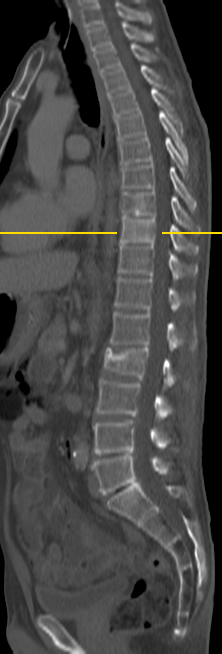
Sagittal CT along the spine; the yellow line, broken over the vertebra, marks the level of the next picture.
The line runs through the body of T10.
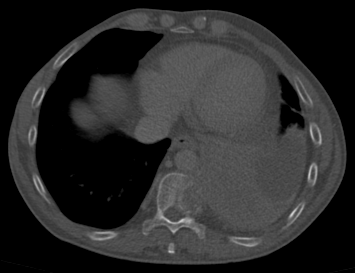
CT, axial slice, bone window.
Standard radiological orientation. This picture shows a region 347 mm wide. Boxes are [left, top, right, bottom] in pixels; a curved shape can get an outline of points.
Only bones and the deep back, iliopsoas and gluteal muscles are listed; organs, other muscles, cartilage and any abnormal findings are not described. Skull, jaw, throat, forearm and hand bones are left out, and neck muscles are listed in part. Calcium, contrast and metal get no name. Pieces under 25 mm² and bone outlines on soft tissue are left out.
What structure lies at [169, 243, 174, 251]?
Part of T9.
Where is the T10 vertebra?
At [143, 172, 205, 236].
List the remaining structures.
Left 10th rib: [229, 237, 262, 246]
Left 8th rib: [309, 162, 317, 184]
Left 9th rib: [284, 202, 305, 227]
Right 7th rib: [32, 86, 45, 105]
Right 8th rib: [29, 125, 35, 144]
Left 7th rib: [310, 122, 320, 144]
Right 9th rib: [33, 174, 49, 202]
Left deep back muscles: [178, 231, 229, 254]
Left 6th rib: [293, 77, 311, 104]
Sternum: [174, 27, 189, 32]
Right 10th rib: [86, 231, 117, 240]
Right deep back muscles: [121, 228, 168, 250]
Right 6th rib: [55, 43, 75, 67]